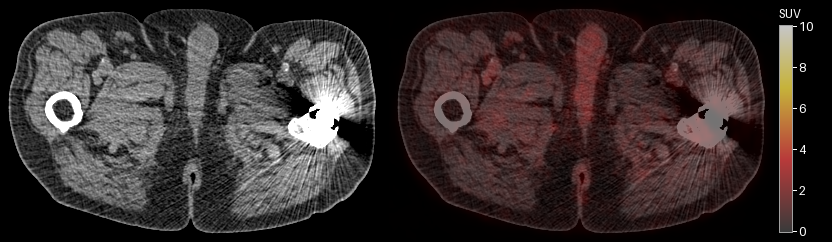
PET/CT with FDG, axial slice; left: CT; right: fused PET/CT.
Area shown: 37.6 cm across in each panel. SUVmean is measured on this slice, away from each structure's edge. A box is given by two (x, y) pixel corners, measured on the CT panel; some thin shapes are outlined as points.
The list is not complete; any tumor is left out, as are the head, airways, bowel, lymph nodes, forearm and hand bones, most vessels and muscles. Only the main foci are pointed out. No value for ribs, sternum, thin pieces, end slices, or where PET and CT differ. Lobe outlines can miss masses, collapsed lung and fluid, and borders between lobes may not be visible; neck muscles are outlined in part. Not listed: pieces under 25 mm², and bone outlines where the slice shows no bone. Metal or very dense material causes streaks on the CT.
Upper thighs.
Structures:
Left gluteus maximus: (236, 158)-(321, 215); mean SUV 0.7
Right gluteus maximus: (54, 146)-(143, 206); mean SUV 0.6
Left femur: (289, 102)-(338, 148); mean SUV 0.7
Right femur: (45, 90)-(81, 131); mean SUV 0.5